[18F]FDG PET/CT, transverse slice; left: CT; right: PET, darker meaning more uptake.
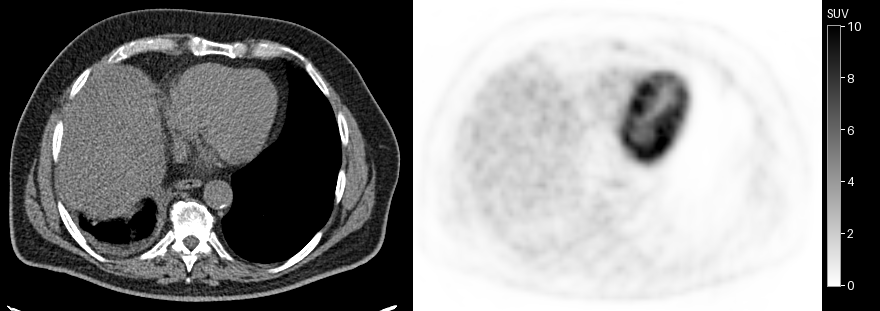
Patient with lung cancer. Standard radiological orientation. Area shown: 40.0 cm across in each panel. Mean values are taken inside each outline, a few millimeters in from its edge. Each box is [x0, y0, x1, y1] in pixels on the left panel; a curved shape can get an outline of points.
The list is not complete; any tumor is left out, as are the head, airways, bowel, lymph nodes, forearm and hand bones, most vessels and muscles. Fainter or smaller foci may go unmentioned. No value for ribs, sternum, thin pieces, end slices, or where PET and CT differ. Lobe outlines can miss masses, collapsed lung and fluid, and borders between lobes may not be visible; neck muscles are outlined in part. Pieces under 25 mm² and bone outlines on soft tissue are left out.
Lower chest and upper abdomen.
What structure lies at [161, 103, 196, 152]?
Right atrium, SUVmean about 1.1, below the liver.
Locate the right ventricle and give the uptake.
At [170, 63, 251, 128]; SUVmean about 2.2, above the liver.
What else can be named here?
Inferior vena cava: [170, 148, 188, 161]
Aorta: [203, 180, 233, 208]; SUVmean about 1.0, below the liver
Left atrium: [203, 148, 219, 164]
Left ribs: [307, 65, 328, 95] and [338, 114, 346, 144] and [335, 173, 343, 202] and [209, 233, 228, 257] and outline 317,234 319,234 319,239 310,252 285,269 269,272 296,256
Liver: [58, 65, 165, 218]; SUVmean about 1.9
Left ventricle: [209, 79, 273, 156]; SUVmean about 6.6, well above the liver
Vertebrae (parts of two levels): [170, 202, 213, 253] and [183, 256, 196, 269]; SUVmean about 1.4
Right lower lobe: [80, 200, 156, 253]; SUVmean about 1.1, below the liver
Left lower lobe: [223, 133, 340, 262]; SUVmean about 0.3, well below the liver
Left upper lobe: [274, 68, 337, 144]; SUVmean about 0.1, well below the liver
Right deep back muscles: [134, 257, 183, 279]; SUVmean about 0.9
Sternum: [198, 40, 237, 57]
Left deep back muscles: [194, 259, 245, 281]; SUVmean about 0.9
Right ribs: [109, 48, 125, 61] and [70, 71, 88, 98] and [53, 123, 62, 161] and outline 60,203 89,249 105,261 101,261 87,252 73,238 61,216 and [143, 231, 173, 258]
Myocardium: outline 252,71 260,71 273,80 279,93 279,112 262,150 246,161 230,162 224,157 233,156 251,145 266,124 274,101 269,85 260,78 244,82 222,118 211,129 208,142 201,126 224,89; SUVmean about 6.6, well above the liver